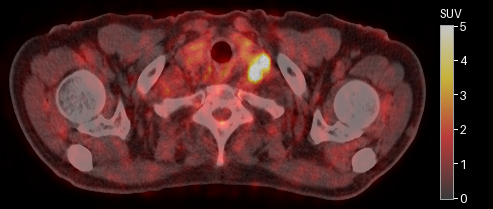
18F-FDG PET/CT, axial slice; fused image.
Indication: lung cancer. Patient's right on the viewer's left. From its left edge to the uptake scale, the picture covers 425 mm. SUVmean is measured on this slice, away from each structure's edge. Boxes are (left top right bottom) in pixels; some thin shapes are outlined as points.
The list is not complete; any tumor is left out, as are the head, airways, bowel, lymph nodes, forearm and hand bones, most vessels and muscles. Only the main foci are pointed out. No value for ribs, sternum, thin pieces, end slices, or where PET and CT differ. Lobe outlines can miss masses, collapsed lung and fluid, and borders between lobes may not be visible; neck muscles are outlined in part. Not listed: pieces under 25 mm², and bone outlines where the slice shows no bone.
Level of the thoracic inlet.
Outlined structures:
- Left thyroid lobe: (236 46 251 70)
- Right thyroid lobe: (194 51 205 64)
- Left deep back muscles: (230 129 260 160); SUVmean 0.9
- Right deep back muscles: (184 127 213 159); SUVmean 0.7
- Left clavicle: (277 53 305 99); SUVmean 0.5
- Right clavicle: (137 55 165 98); SUVmean 0.6
- Left humerus: (333 80 379 129); SUVmean 0.3
- Right humerus: (55 70 105 124); SUVmean 0.3
- Left scapula: (311 110 365 143) and (352 148 376 172); SUVmean 0.6
- Right scapula: (75 101 129 138) and (66 144 91 170); SUVmean 0.6
- Vertebrae (parts of two levels): (206 85 236 92) and outline 208,96 225,102 238,99 242,107 253,114 253,121 243,122 230,132 222,145 221,164 217,164 219,145 211,129 192,121 192,114 202,107; SUVmean 1.1
- Right rib: outline 199,93 200,99 196,103 180,105 167,116 161,116 154,109 156,104 161,104 164,100 183,100
- Left rib: (246 95 283 117)
There is a focus of increased uptake in the lower neck, left of the midline (peak above SUV 5, the top of the scale), at (248 53 269 82).